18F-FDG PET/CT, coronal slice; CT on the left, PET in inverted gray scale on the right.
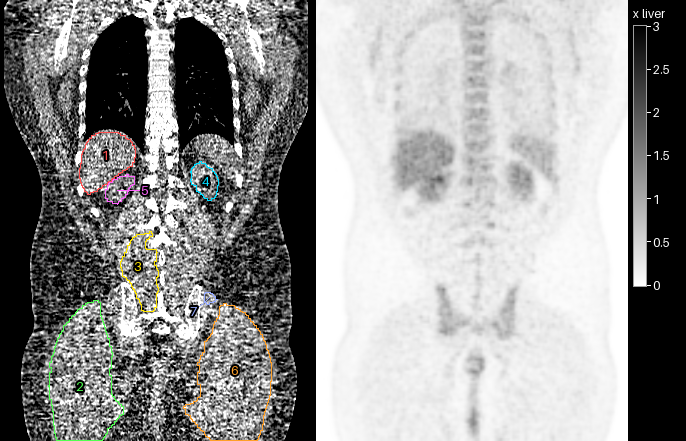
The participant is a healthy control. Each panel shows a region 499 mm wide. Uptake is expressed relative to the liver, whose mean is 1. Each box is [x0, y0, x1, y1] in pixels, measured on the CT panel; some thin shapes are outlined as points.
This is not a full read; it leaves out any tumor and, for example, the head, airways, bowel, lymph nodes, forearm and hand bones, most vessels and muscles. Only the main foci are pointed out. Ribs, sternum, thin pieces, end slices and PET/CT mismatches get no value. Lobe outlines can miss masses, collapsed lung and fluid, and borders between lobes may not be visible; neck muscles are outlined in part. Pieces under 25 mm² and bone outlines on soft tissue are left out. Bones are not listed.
The plane lies in the back part of the trunk.
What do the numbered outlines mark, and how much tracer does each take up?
1: liver, mean uptake on this slice 1.1 times the whole liver's mean
2: right gluteus maximus, mean uptake 0.2 times the liver's
3: right deep back muscles, mean uptake 0.2 times the liver's
4: left kidney, mean uptake 1.1 times the liver's
5: right kidney
6: left gluteus maximus, mean uptake 0.2 times the liver's
7: left gluteus medius
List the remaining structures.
Left lower lobe: [175, 51, 234, 150]; mean uptake 0.4 times the liver's
Right lower lobe: [84, 56, 146, 151]; mean uptake 0.4 times the liver's
Left upper lobe: [175, 19, 226, 68]; mean uptake 0.3 times the liver's
Right upper lobe: [88, 16, 146, 71]; mean uptake 0.3 times the liver's
Spleen: [194, 135, 237, 179]; mean uptake 0.8 times the liver's
Left deep back muscles: [165, 214, 207, 314]; mean uptake 0.2 times the liver's
Right gluteus medius: [105, 287, 120, 315]; mean uptake 0.2 times the liver's